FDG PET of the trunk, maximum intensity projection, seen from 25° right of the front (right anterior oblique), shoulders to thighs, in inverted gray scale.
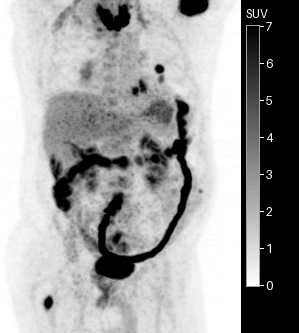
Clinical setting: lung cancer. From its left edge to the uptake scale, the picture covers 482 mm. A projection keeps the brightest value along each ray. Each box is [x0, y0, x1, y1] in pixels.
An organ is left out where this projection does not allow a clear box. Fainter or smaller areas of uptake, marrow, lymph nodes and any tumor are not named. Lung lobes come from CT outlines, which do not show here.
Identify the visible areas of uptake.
Liver [40, 91, 147, 187]: around SUV 3.2 as projected. Left kidney, [134, 127, 179, 197], peak above the display maximum of SUV 7. The right kidney is at [49, 137, 105, 200], peak above the display maximum of SUV 7. Bladder, [92, 242, 148, 281], peak above the display maximum of SUV 7.
An area of increased uptake lies at the level of the lower neck, 18 cm left of the midline, covering [177, 0, 210, 17]; peak above the display maximum of SUV 7. An area of increased uptake lies over the spine, covering [91, 0, 133, 37]; peak above the display maximum of SUV 7. Increased uptake in the lower chest or upper abdomen, left of the midline covers [174, 98, 190, 139] (peak above the display maximum of SUV 7). Focal uptake in the chest, left of the midline, at [154, 64, 165, 74]: peak above the display maximum of SUV 7. Focal uptake in the chest, left of the midline, at [137, 78, 148, 94]: peak above the display maximum of SUV 7. A focus of increased uptake lies in the left lung field, in or next to the upper lobe of the left lung, at [157, 74, 164, 83]; SUV up to 5.0 here.
Further increased uptake at [162, 137, 190, 159], [97, 283, 112, 303] and [43, 295, 53, 311] (highest among them: peak above the display maximum of SUV 7) lies outside the named organs, though on this projection it may overlap them. There is also increased uptake at [51, 152, 131, 213], [145, 158, 192, 258] and [83, 214, 125, 256] on this projection (highest among them: peak above the display maximum of SUV 7).